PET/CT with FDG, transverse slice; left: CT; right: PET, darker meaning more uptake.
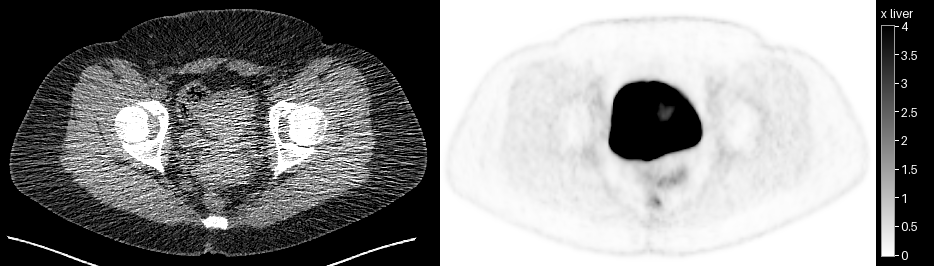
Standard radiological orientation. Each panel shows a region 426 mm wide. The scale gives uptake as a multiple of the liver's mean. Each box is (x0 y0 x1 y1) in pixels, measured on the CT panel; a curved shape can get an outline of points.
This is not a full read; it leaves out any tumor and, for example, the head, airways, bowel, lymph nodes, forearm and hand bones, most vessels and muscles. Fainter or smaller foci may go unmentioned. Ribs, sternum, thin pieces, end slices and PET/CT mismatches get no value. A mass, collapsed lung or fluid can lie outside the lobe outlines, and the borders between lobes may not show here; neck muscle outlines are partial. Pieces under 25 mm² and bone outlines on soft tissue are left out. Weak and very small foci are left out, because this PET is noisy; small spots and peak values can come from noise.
Pelvis.
The urinary bladder is at (181 132 196 145). The left external iliac or femoral artery is at (279 80 288 88). Right external iliac or femoral artery: (148 78 157 87). Left external iliac or femoral vein at (268 86 280 99). The right external iliac or femoral vein is at (156 85 166 96). Left gluteus maximus, outline 366,137 369,138 368,159 357,182 272,224 260,227 245,224 242,219 245,209 267,192 349,151, mean uptake 0.3 times the liver's. The right gluteus maximus is at (67 142 189 224), mean uptake 0.3 times the liver's. Left gluteus medius, (338 85 366 153), mean uptake 0.3 times the liver's. Right gluteus medius (68 81 104 154): mean uptake 0.3 times the liver's. Left gluteus minimus: (327 108 341 148). The right gluteus minimus is at (99 114 118 148). Left iliopsoas, (279 66 321 100), mean uptake 0.3 times the liver's. Right iliopsoas, (121 68 153 99), mean uptake 0.4 times the liver's. Left hip bone around the acetabulum (268 100 314 174): mean uptake 0.5 times the liver's. Right hip bone around the acetabulum (123 100 167 171): mean uptake 0.6 times the liver's. The coccyx or lowest sacrum is at (203 217 227 228). Left femur, (287 103 327 146), mean uptake 0.2 times the liver's. Right femur (113 104 150 142): mean uptake 0.2 times the liver's.
Increased uptake in or close to the urinary bladder lies at (168 80 262 161); peak above 4 times the liver's mean, the top of the scale. The bladder's uptake reaches beyond its CT outline.